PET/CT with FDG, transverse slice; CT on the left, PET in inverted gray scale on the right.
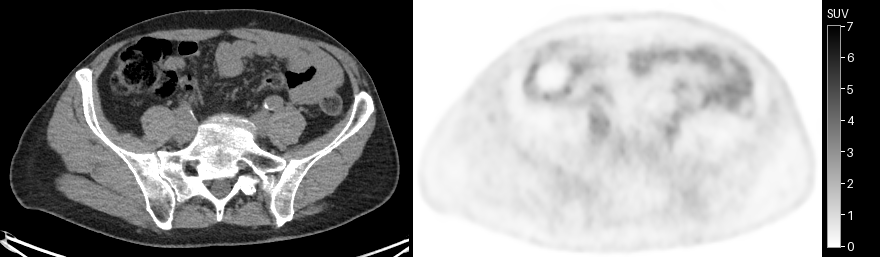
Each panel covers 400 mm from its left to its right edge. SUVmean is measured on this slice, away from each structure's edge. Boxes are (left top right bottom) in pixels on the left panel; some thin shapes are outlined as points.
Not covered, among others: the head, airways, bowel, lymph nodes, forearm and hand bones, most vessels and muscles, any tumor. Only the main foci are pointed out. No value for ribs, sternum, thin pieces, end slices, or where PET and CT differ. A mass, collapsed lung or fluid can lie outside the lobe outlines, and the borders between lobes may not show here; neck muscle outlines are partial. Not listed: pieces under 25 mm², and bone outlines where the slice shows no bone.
Pelvis.
[{"structure": "left iliac artery", "location": "(265 96 281 109)"}, {"structure": "right iliac artery", "location": "(178 101 191 120)"}, {"structure": "left iliac vein", "location": "(250 112 267 135)", "uptake": "SUVmean about 2.0"}, {"structure": "right iliac vein", "location": "(176 118 194 141)", "uptake": "SUVmean about 2.4"}, {"structure": "left deep back muscles", "location": "(227 199 267 225)", "uptake": "SUVmean about 0.8"}, {"structure": "right deep back muscles", "location": "(176 200 212 227)", "uptake": "SUVmean about 0.8"}, {"structure": "right gluteus maximus", "location": "outline 60,175 82,179 133,203 144,213 145,223 134,223 70,196 56,181", "uptake": "SUVmean about 0.6"}, {"structure": "left gluteus medius", "location": "outline 369,121 372,125 370,135 341,182 325,197 309,204 299,203 299,190 310,172", "uptake": "SUVmean about 0.6"}, {"structure": "right gluteus medius", "location": "outline 62,102 68,105 87,138 133,178 139,189 137,197 126,196 71,168 52,146 48,136 49,124 55,108", "uptake": "SUVmean about 0.6"}, {"structure": "right gluteus minimus", "location": "outline 76,87 84,122 94,139 90,138 77,122 73,105 73,91"}, {"structure": "left psoas", "location": "(265 106 302 143)", "uptake": "SUVmean about 0.7"}, {"structure": "left iliacus", "location": "outline 348,113 343,129 324,146 300,157 291,154", "uptake": "SUVmean about 0.5"}, {"structure": "right iliopsoas", "location": "(95 102 177 152)", "uptake": "SUVmean about 0.6"}, {"structure": "left ilium", "location": "outline 361,92 371,99 371,113 356,132 307,169 293,197 291,218 278,225 271,201 273,190 285,169 291,161 322,150 342,132", "uptake": "SUVmean about 1.1"}, {"structure": "right ilium", "location": "outline 81,69 90,72 93,110 106,136 128,152 153,155 156,160 158,175 174,199 169,228 158,226 127,163 88,125 76,77", "uptake": "SUVmean about 1.0"}, {"structure": "sacrum", "location": "(159 124 285 218)", "uptake": "SUVmean about 1.2"}]